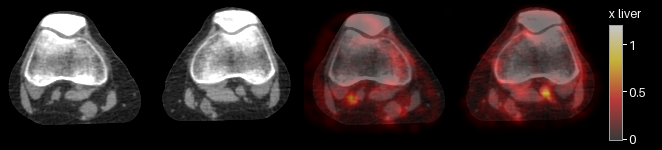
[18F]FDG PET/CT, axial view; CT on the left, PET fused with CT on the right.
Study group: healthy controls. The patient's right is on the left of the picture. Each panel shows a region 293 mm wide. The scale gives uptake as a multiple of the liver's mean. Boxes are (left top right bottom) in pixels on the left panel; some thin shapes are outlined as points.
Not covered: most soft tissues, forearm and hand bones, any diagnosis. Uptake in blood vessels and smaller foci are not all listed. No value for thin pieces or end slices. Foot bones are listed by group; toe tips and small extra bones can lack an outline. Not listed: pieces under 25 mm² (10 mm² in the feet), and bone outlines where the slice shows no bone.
Level of the knees.
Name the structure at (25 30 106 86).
Right femur, about 0.1 x liver.
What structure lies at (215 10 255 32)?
Left kneecap, about 0.1 x liver.
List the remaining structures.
Left femur: (191 26 273 85); about 0.1 x liver
Right kneecap: (43 14 84 35); about 0.2 x liver